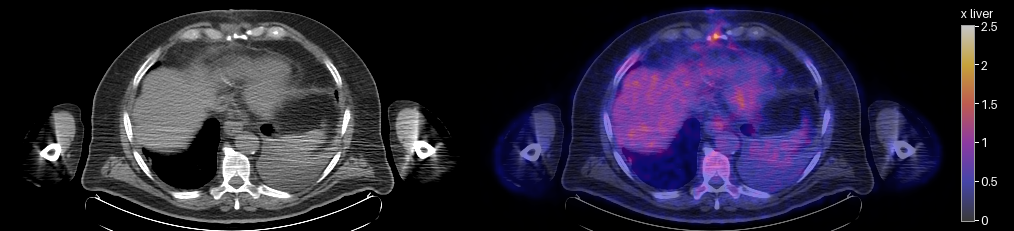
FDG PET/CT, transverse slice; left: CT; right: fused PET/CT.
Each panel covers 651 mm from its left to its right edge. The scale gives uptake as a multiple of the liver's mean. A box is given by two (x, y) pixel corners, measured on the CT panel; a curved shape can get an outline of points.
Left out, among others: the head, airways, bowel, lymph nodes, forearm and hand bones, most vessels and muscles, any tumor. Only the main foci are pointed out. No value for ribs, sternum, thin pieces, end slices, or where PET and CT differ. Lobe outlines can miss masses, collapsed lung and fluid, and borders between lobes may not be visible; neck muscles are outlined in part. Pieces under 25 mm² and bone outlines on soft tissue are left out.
Level of the lung bases and upper abdomen.
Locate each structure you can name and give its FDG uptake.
Liver, (133, 68)-(215, 150), here 1.0 times the whole liver's mean. Right lower lobe, (156, 120)-(218, 189), mean uptake 0.4 times the liver's. The spleen is at (280, 129)-(323, 156), mean uptake 0.7 times the liver's. Myocardium (241, 71)-(290, 116): mean uptake 0.7 times the liver's. Right ventricle at (219, 56)-(287, 85). Aorta (235, 132)-(259, 154): mean uptake 0.7 times the liver's. The inferior vena cava is at (208, 99)-(223, 111). Left deep back muscles, (240, 194)-(274, 208), mean uptake 0.3 times the liver's. Right deep back muscles (197, 194)-(233, 208): mean uptake 0.3 times the liver's. Left humerus: (413, 141)-(434, 157). Right humerus at (40, 144)-(60, 160). The vertebrae (parts of two levels) are at (211, 150)-(259, 198) and (235, 199)-(238, 208), mean uptake 0.9 times the liver's. The right ribs are at outline (149, 59) (149, 61) (152, 63) (151, 65) (141, 76) (137, 85) (134, 85) (133, 83) (136, 74) and (124, 114)-(132, 140) and (134, 153)-(152, 179) and (174, 192)-(200, 197). Left ribs at (326, 62)-(341, 86) and (342, 111)-(348, 133) and (318, 154)-(339, 182) and (257, 185)-(288, 197).